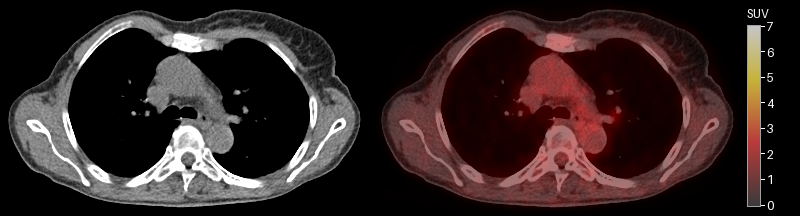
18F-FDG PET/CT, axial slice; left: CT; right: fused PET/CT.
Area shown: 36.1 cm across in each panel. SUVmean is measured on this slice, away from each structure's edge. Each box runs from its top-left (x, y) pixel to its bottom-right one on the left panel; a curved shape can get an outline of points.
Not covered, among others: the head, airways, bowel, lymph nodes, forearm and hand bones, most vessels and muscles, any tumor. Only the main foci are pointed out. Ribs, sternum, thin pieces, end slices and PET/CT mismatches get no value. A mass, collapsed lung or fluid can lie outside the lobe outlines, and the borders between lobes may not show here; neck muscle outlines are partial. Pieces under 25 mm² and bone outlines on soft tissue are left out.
Chest.
On this slice:
Left lower lobe: (214, 137) to (301, 178); SUVmean about 0.5
Right lower lobe: outline (171, 131) (160, 158) (143, 172) (122, 176) (101, 167) (157, 146)
Left upper lobe: (191, 40) to (309, 139); SUVmean about 0.5
Right upper lobe: (70, 29) to (177, 165); SUVmean about 0.5
Aorta: (159, 56) to (203, 95) and (207, 123) to (233, 153); SUVmean about 1.8
Left deep back muscles: (191, 176) to (221, 195); SUVmean about 1.0
Right deep back muscles: (153, 174) to (181, 195); SUVmean about 1.1
Left scapula: outline (341, 118) (345, 121) (344, 126) (331, 134) (317, 155) (288, 180) (296, 168) (314, 155) (333, 123)
Right scapula: outline (28, 120) (37, 120) (44, 126) (56, 151) (81, 171) (88, 184) (82, 181) (79, 173) (70, 163) (54, 152) (48, 137) (43, 132) (35, 131) (27, 124)
Sternum: (170, 34) to (205, 51)
Vertebrae (parts of two levels): (173, 126) to (203, 152) and outline (179, 149) (192, 149) (193, 151) (197, 151) (195, 153) (201, 157) (201, 161) (205, 165) (212, 168) (220, 176) (220, 179) (211, 178) (201, 168) (193, 168) (194, 162) (196, 161) (196, 154) (192, 150) (185, 150) (181, 154) (180, 161) (184, 166) (181, 170) (176, 168) (163, 179) (154, 178) (161, 169) (173, 161) (174, 153) and (182, 174) to (193, 190)
Right ribs: (79, 26) to (123, 67) and (64, 112) to (76, 148) and outline (168, 147) (172, 151) (170, 159) (149, 181) (135, 185) (128, 184) (155, 165) and (88, 166) to (110, 182)
Left ribs: (270, 45) to (295, 71) and (310, 97) to (315, 127) and (287, 142) to (307, 170) and outline (206, 149) (225, 170) (258, 184) (244, 186) (227, 182) (205, 160)